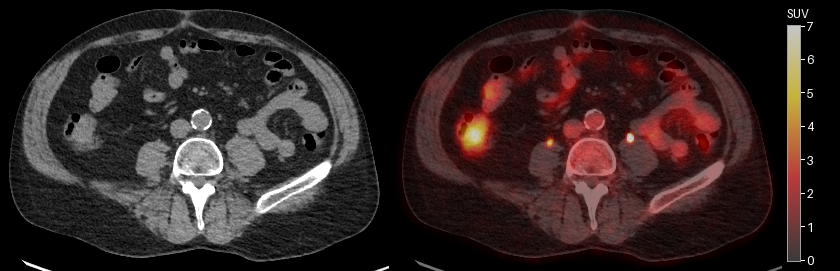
18F-FDG PET/CT, axial slice; CT on the left, PET fused with CT on the right.
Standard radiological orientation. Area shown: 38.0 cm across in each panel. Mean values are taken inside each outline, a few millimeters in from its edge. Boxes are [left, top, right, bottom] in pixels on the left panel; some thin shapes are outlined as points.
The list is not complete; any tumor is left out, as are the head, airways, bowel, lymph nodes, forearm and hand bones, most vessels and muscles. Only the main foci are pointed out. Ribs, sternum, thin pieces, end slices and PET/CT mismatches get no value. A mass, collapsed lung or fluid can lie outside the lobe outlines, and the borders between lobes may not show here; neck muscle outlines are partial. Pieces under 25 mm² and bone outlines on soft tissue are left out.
Level of the iliac crests.
Outlined structures:
Aorta: [191, 109, 212, 129]; SUVmean 2.0
Inferior vena cava: [170, 120, 190, 137]; SUVmean 2.0
Left deep back muscles: [207, 197, 251, 241]; SUVmean 0.6
Right deep back muscles: [137, 194, 193, 240]; SUVmean 0.7
Left gluteus medius: [280, 189, 322, 212]
Left psoas: [227, 137, 262, 175]; SUVmean 0.6 away from the focus
Right psoas: [136, 142, 167, 178]; SUVmean 0.6
Left ilium: outline 327,161 330,167 316,183 263,212 257,211 257,203 263,195 284,187; SUVmean 1.1
Vertebra: [172, 138, 222, 179] and outline 188,182 198,190 207,184 214,189 205,198 201,209 201,229 198,227 192,198 182,189 183,184; SUVmean 1.9
Focal uptake at the edge of the left psoas, at [234, 133, 240, 142]: peak above SUV 7, the top of the scale.
Further areas of uptake in the abdomen or pelvis: [71, 123, 90, 146]; peak SUV 6.8 in this picture.